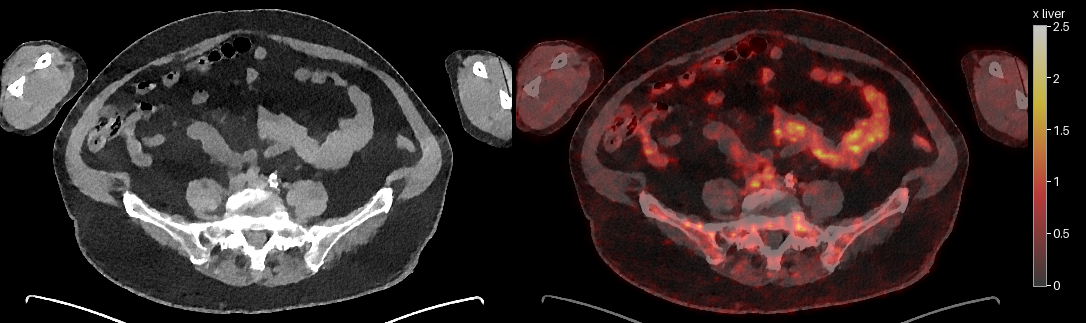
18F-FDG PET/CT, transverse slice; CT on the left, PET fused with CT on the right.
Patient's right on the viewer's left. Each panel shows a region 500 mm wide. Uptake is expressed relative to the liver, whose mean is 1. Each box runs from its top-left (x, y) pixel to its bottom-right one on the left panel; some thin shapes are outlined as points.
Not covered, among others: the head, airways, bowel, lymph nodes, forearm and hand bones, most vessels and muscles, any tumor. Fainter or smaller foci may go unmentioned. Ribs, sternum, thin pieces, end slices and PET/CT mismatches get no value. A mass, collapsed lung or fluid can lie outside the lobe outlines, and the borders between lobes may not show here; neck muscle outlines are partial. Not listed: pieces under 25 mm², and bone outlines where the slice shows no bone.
Level of the iliac crests.
Structures:
Left common iliac artery: (268, 174) to (280, 187)
Right common iliac artery: (246, 165) to (259, 175)
Left common iliac vein: (248, 176) to (267, 187)
Right common iliac vein: (229, 174) to (245, 190)
Left deep back muscles: (266, 256) to (303, 284); mean uptake 0.4 times the liver's
Right deep back muscles: (209, 251) to (250, 283); mean uptake 0.3 times the liver's
Left gluteus medius: (329, 214) to (385, 258); mean uptake 0.1 times the liver's
Right gluteus medius: (138, 222) to (183, 254); mean uptake 0.2 times the liver's
Left psoas: (288, 181) to (325, 217); mean uptake 0.2 times the liver's
Left iliacus: (326, 219) to (336, 223)
Right psoas: (188, 179) to (222, 215); mean uptake 0.2 times the liver's
Right iliacus: (169, 214) to (185, 221)
Left ilium: outline (382, 187) (392, 189) (389, 211) (373, 215) (339, 237) (327, 250) (317, 271) (308, 268) (305, 255) (312, 248) (316, 233) (322, 227) (340, 226) (363, 212); mean uptake 0.6 times the liver's
Right ilium: outline (124, 190) (134, 193) (150, 212) (161, 218) (183, 226) (195, 224) (198, 242) (209, 252) (206, 261) (196, 265) (181, 243) (165, 229) (127, 214) (123, 203); mean uptake 0.7 times the liver's
Sacrum: outline (278, 210) (286, 212) (296, 226) (305, 229) (318, 226) (321, 229) (309, 242) (307, 240) (301, 245) (289, 248) (273, 246) (259, 269) (252, 267) (252, 259) (241, 245) (213, 243) (196, 226) (218, 223) (232, 213) (266, 216); mean uptake 0.7 times the liver's
Vertebra: (229, 190) to (263, 206) and (230, 244) to (235, 248)